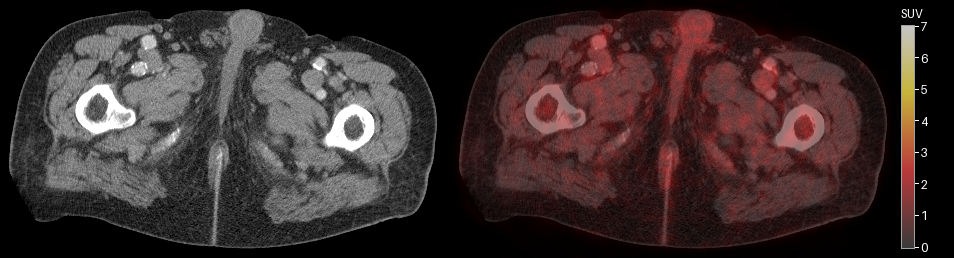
PET/CT with FDG, axial view; CT on the left, PET fused with CT on the right.
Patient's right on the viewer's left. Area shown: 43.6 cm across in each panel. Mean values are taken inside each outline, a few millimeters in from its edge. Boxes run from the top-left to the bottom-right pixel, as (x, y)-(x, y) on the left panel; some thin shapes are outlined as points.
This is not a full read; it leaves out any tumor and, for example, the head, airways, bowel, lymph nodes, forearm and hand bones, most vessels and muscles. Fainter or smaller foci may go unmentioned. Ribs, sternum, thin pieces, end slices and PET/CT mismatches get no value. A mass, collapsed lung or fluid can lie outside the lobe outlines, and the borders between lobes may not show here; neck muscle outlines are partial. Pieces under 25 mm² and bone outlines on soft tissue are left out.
Upper thighs.
[{"structure": "left gluteus maximus", "location": "(268, 173)-(380, 219)", "uptake": "SUVmean about 0.7"}, {"structure": "right gluteus maximus", "location": "(53, 153)-(161, 204)", "uptake": "SUVmean about 0.7"}, {"structure": "right ischium", "location": "(168, 133)-(177, 144)"}, {"structure": "left femur", "location": "(323, 104)-(374, 151)", "uptake": "SUVmean about 1.4"}, {"structure": "right femur", "location": "(75, 84)-(134, 134)", "uptake": "SUVmean about 1.1"}]